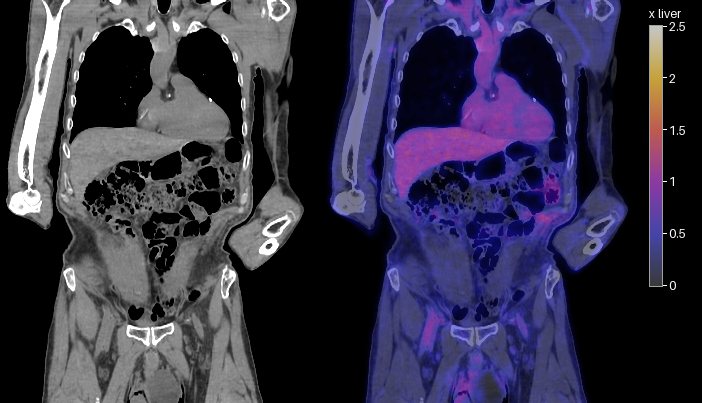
18F-FDG PET/CT, coronal slice; left: CT; right: fused PET/CT.
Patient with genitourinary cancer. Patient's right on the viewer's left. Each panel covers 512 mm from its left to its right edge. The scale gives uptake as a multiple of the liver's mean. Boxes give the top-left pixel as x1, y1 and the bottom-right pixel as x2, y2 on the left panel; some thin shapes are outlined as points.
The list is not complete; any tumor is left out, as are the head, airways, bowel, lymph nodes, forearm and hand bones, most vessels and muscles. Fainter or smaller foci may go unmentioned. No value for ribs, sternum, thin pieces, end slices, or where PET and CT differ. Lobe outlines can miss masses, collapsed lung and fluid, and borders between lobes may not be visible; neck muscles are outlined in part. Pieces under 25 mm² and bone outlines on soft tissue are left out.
The plane lies in the front part of the trunk.
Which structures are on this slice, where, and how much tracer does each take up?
Outlined structures:
- Gallbladder: x1=98 y1=171 x2=107 y2=179
- Liver: x1=71 y1=129 x2=186 y2=201; here 1.0 times the whole liver's mean
- Left lower lobe: x1=232 y1=132 x2=236 y2=137
- Right lower lobe: x1=71 y1=135 x2=76 y2=140
- Right middle lobe: x1=72 y1=84 x2=148 y2=134; mean uptake 0.1 times the liver's
- Left upper lobe: x1=176 y1=31 x2=241 y2=141; mean uptake 0.1 times the liver's
- Right upper lobe: x1=78 y1=28 x2=152 y2=90; mean uptake 0.1 times the liver's
- Stomach: x1=148 y1=152 x2=185 y2=182 and x1=200 y1=157 x2=209 y2=165; mean uptake 0.2 times the liver's
- Left thyroid lobe: x1=170 y1=0 x2=177 y2=8
- Right thyroid lobe: x1=151 y1=0 x2=156 y2=6
- Myocardium: x1=191 y1=101 x2=227 y2=140; mean uptake 0.8 times the liver's
- Right atrium: x1=138 y1=86 x2=162 y2=125; mean uptake 0.9 times the liver's
- Left ventricle: x1=200 y1=108 x2=224 y2=137; mean uptake 0.9 times the liver's
- Right ventricle: x1=157 y1=82 x2=207 y2=138; mean uptake 0.9 times the liver's
- Aorta: x1=151 y1=47 x2=174 y2=87; mean uptake 0.9 times the liver's
- Left external iliac or femoral artery: x1=193 y1=314 x2=202 y2=336
- Right external iliac or femoral artery: x1=98 y1=309 x2=109 y2=348; mean uptake 0.8 times the liver's
- Right femoral vein: x1=104 y1=318 x2=114 y2=343
- Pulmonary artery: x1=171 y1=73 x2=190 y2=83; mean uptake 0.9 times the liver's
- Left iliopsoas: x1=210 y1=286 x2=222 y2=327; mean uptake 0.3 times the liver's
- Right iliopsoas: x1=73 y1=290 x2=100 y2=338; mean uptake 0.3 times the liver's
- Left pubic bone: x1=151 y1=324 x2=173 y2=345; mean uptake 0.4 times the liver's
- Left ilium: x1=221 y1=268 x2=233 y2=280
- Right pubic bone: x1=127 y1=325 x2=149 y2=345; mean uptake 0.5 times the liver's
- Right ilium: x1=63 y1=268 x2=74 y2=289; mean uptake 0.4 times the liver's
- Left clavicle: x1=211 y1=0 x2=225 y2=5 and x1=173 y1=21 x2=179 y2=31
- Right clavicle: x1=146 y1=22 x2=154 y2=30 and x1=110 y1=0 x2=120 y2=5
- Left humerus: x1=267 y1=0 x2=288 y2=21; mean uptake 0.3 times the liver's
- Right humerus: outline 42,0 69,0 61,9 57,25 55,53 49,70 48,83 38,120 32,155 31,187 38,192 39,200 37,203 29,204 23,197 23,192 27,190 28,186 27,182 21,179 18,173 18,152 27,114 33,99 35,70 47,22 47,13; mean uptake 0.2 times the liver's
- Right ribs: x1=118 y1=19 x2=134 y2=34 and x1=92 y1=32 x2=98 y2=40 and x1=80 y1=53 x2=84 y2=62 and x1=74 y1=72 x2=79 y2=81 and x1=71 y1=95 x2=75 y2=106 and x1=68 y1=119 x2=72 y2=129 and x1=63 y1=144 x2=69 y2=157 and x1=65 y1=179 x2=71 y2=190
- Left ribs: x1=189 y1=22 x2=205 y2=31 and x1=221 y1=35 x2=227 y2=43 and x1=232 y1=53 x2=237 y2=62 and x1=238 y1=73 x2=242 y2=85 and x1=240 y1=98 x2=245 y2=109 and x1=241 y1=123 x2=245 y2=135 and x1=244 y1=152 x2=248 y2=169